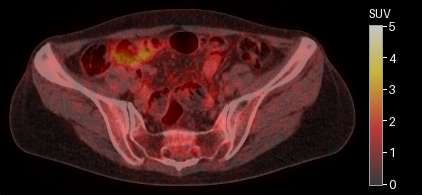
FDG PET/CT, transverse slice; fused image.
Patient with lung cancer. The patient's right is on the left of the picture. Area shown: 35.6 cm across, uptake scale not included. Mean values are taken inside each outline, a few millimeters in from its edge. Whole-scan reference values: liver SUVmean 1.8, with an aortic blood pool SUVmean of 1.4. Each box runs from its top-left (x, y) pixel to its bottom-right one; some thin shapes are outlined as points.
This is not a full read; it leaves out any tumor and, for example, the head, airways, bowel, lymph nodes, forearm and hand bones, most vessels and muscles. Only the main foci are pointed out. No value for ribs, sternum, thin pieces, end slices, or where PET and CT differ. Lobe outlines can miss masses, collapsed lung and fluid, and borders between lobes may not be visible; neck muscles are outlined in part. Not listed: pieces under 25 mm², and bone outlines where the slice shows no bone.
The slice passes through the pelvis.
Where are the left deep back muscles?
At (194, 165) to (210, 170).
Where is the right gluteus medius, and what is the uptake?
At (37, 81) to (106, 136); SUVmean about 0.6.
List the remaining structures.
Right iliac vein: (130, 81) to (138, 91)
Sacrum: (129, 108) to (228, 170); SUVmean about 1.2
Left gluteus maximus: outline (298, 114) (300, 122) (289, 136) (250, 159) (227, 167) (256, 135); SUVmean about 0.5
Left iliopsoas: outline (293, 46) (294, 54) (286, 65) (258, 90) (242, 93) (228, 82) (228, 74) (236, 64) (244, 64) (251, 74) (257, 75) (280, 63); SUVmean about 0.7
Left iliac artery: (222, 72) to (227, 79)
Left ilium: outline (303, 37) (316, 44) (304, 66) (296, 76) (272, 89) (262, 99) (241, 147) (230, 158) (223, 159) (231, 144) (226, 129) (229, 103) (270, 82) (291, 61); SUVmean about 1.0
Right gluteus maximus: outline (73, 126) (80, 126) (106, 141) (120, 159) (111, 159) (91, 147) (74, 133); SUVmean about 0.5
Left gluteus medius: outline (313, 66) (320, 71) (315, 96) (300, 107) (268, 120) (257, 131) (251, 131) (262, 106) (271, 97) (300, 81); SUVmean about 0.7
Right deep back muscles: (147, 160) to (172, 173)
Right iliopsoas: (71, 68) to (132, 96); SUVmean about 0.9
Left gluteus minimus: (270, 75) to (298, 93)
Left iliac vein: (224, 84) to (233, 96)
Right ilium: outline (45, 44) (49, 44) (62, 69) (86, 88) (125, 103) (128, 120) (125, 138) (131, 153) (141, 160) (139, 164) (129, 164) (117, 152) (109, 138) (105, 120) (92, 99) (79, 90) (51, 81) (37, 70) (34, 57); SUVmean about 1.2